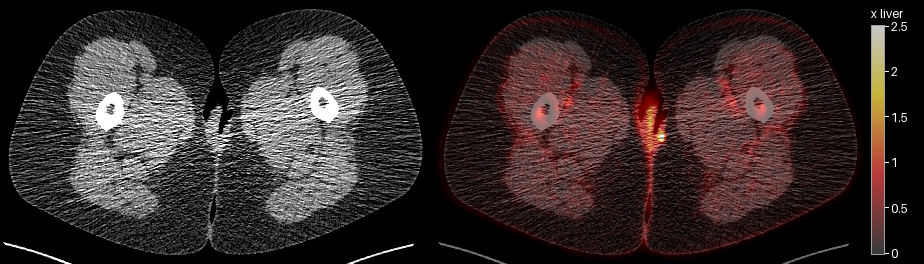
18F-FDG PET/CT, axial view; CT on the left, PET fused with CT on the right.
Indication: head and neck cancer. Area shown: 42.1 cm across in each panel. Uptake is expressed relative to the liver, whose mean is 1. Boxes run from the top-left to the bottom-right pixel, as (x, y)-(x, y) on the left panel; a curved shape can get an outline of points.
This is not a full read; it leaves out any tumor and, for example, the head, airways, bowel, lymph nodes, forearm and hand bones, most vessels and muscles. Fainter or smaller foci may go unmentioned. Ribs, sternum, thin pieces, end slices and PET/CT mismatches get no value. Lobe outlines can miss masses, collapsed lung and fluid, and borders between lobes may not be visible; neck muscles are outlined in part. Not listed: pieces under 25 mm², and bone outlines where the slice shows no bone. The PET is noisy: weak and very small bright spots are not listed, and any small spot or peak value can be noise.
Level of the upper thighs, below the pelvic bones.
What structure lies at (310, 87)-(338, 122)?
Left femur, mean uptake 0.4 times the liver's.
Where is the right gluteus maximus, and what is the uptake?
At (76, 144)-(154, 214); mean uptake 0.2 times the liver's.
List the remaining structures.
Right femur: (95, 92)-(123, 130); mean uptake 0.4 times the liver's
Left gluteus maximus: (270, 138)-(352, 221); mean uptake 0.3 times the liver's